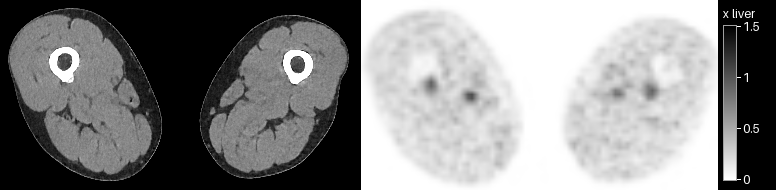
FDG PET/CT, axial slice; CT on the left, PET in inverted gray scale on the right.
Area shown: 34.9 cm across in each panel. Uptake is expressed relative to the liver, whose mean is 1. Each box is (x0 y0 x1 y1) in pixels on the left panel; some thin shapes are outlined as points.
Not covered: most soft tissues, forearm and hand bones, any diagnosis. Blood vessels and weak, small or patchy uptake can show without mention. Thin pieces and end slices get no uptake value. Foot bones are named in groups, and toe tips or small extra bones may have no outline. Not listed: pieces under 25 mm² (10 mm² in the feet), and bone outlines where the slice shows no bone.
Thighs.
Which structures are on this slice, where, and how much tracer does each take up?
On this slice:
- Left femur: (283 48 313 84); mean uptake 0.1 times the liver's
- Right femur: (48 46 80 80); mean uptake 0.1 times the liver's